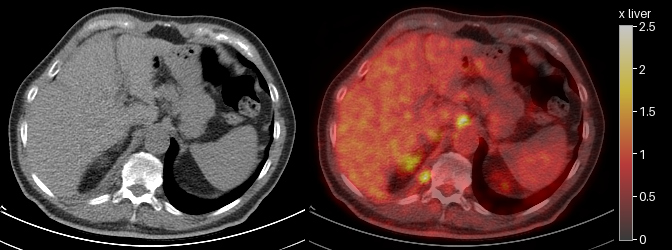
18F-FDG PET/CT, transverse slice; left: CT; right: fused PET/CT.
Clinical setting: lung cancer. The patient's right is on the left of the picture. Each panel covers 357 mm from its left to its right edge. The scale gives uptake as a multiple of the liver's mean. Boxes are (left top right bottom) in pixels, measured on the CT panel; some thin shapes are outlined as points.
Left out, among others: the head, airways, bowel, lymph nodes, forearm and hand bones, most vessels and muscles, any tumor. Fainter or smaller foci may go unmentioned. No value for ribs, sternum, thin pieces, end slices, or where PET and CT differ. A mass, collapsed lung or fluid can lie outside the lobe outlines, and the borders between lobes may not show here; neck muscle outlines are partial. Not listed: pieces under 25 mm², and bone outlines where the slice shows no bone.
Lower chest and upper abdomen.
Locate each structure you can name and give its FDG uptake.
Right adrenal gland at (116 132 127 146). The right kidney is at (101 159 106 163). Liver, (28 35 179 196), here 1.0 times the whole liver's mean. The left lower lobe is at outline 172,140 175,142 177,149 170,161 170,177 180,190 202,200 219,199 248,181 265,159 266,147 269,145 269,149 263,167 260,169 255,180 240,196 222,207 209,210 208,212 187,213 176,208 171,203 164,189 165,158 and (258 73 268 90), mean uptake 0.2 times the liver's. The left upper lobe is at (241 58 257 71). Pancreas at (155 85 182 110). Spleen (191 124 256 190): mean uptake 0.7 times the liver's. Stomach, (151 45 214 136), mean uptake 0.6 times the liver's. Aorta (144 128 169 153): mean uptake 0.8 times the liver's. The inferior vena cava is at (129 118 142 125). Portal and splenic vein at (118 94 124 104). Left deep back muscles, (138 207 187 227), mean uptake 0.5 times the liver's. The right deep back muscles are at (81 202 130 219), mean uptake 0.5 times the liver's. Vertebrae (parts of two levels), (145 154 157 161) and (113 161 161 209), mean uptake 0.7 times the liver's. Right ribs at (48 62 58 76) and (28 88 36 101) and (21 124 26 144) and (33 175 52 196) and (91 194 110 204). Left ribs: (269 85 278 101) and (274 123 279 138) and (259 161 269 178) and (213 200 239 214) and (164 203 179 214).